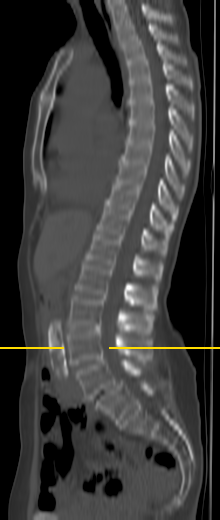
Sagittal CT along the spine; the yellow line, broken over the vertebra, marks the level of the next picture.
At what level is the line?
Level: L3.
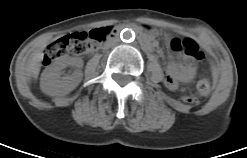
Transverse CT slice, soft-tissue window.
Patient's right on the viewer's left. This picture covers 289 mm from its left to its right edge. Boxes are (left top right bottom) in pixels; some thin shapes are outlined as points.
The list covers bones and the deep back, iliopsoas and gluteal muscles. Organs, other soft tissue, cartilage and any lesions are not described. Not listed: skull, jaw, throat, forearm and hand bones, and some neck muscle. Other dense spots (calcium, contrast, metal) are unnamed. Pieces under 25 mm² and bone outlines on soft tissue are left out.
| Structure | Location |
|---|---|
| L3 vertebra | outline 120,46 134,48 142,59 142,70 137,75 120,72 109,75 121,88 128,84 135,87 135,97 128,93 123,101 122,117 117,116 118,97 113,89 105,87 99,81 84,85 104,72 110,53 |
| part of L4 | (136 88 142 100) |
| left deep back muscles | (127 94 171 131) |
| right deep back muscles | (74 89 115 127) |
| left psoas | (148 56 162 83) |
| right psoas | (85 55 100 76) |